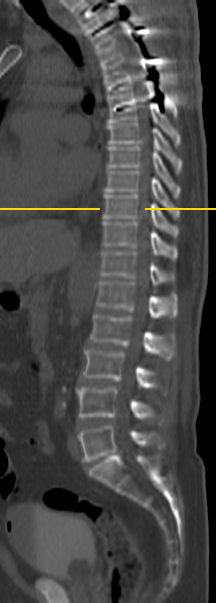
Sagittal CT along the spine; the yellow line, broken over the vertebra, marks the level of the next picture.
The line crosses the T10 vertebral body.
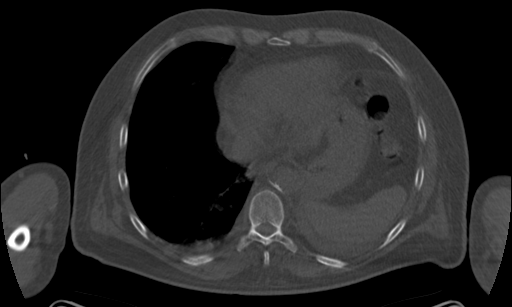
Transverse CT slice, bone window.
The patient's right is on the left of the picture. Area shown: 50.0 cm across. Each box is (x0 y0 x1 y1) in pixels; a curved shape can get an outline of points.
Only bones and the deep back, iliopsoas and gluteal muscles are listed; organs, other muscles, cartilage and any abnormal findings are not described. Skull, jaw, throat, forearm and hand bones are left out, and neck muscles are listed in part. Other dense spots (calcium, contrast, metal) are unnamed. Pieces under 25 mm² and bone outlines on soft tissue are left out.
Part of T9 at (264 251 269 262). T10 vertebra: (236 191 297 252). The right humerus is at (7 224 30 252). Left deep back muscles at (271 246 317 276). Right deep back muscles at (211 246 260 276). The right ribs are at outline 164,45 165,50 153,61 153,64 140,80 139,85 132,90 138,72 146,64 146,61 and (120 125 126 148) and (118 171 126 190) and (131 214 148 239) and (183 255 213 265). Left ribs: (369 43 404 77) and (418 117 425 142) and (415 168 422 190) and (378 220 404 248) and (315 255 344 267).